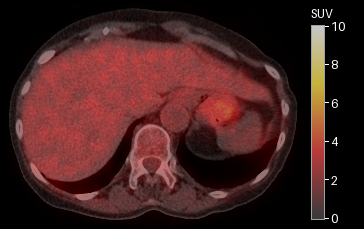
PET/CT with FDG, axial view; PET fused with CT.
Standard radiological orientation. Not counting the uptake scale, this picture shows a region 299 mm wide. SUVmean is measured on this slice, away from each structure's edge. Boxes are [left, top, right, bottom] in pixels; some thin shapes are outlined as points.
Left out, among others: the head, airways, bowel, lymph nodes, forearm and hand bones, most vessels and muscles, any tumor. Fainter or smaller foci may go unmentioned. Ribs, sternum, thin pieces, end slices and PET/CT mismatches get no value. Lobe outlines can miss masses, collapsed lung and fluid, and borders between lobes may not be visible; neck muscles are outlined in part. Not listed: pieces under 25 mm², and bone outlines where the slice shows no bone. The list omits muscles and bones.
Level of the lung bases and upper abdomen.
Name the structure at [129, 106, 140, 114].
Inferior vena cava.
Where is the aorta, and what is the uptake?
At [160, 103, 188, 131]; SUVmean 2.0, below the liver.
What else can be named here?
Left lower lobe: [177, 141, 276, 188]; SUVmean 0.3, well below the liver
Right lower lobe: outline 129,131 130,148 125,159 102,187 74,193 55,185 55,181 77,183 99,172 117,153
Liver: [23, 38, 254, 178]; SUVmean 2.5
Stomach: [183, 91, 236, 125]; SUVmean 3.5, above the liver
Spleen: [217, 112, 262, 151]; SUVmean 1.4, below the liver